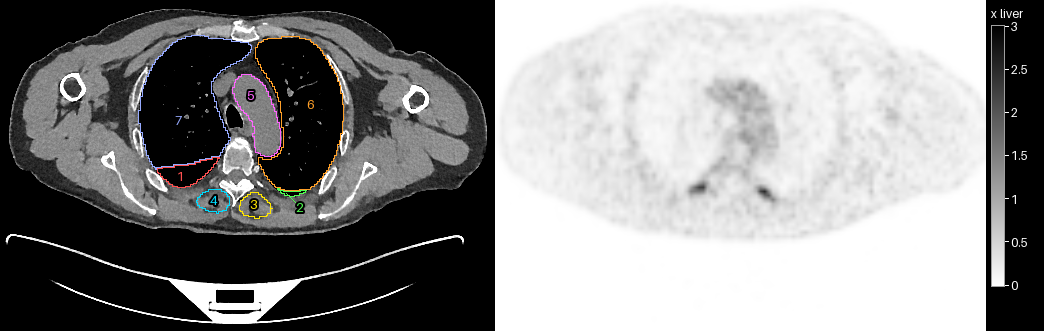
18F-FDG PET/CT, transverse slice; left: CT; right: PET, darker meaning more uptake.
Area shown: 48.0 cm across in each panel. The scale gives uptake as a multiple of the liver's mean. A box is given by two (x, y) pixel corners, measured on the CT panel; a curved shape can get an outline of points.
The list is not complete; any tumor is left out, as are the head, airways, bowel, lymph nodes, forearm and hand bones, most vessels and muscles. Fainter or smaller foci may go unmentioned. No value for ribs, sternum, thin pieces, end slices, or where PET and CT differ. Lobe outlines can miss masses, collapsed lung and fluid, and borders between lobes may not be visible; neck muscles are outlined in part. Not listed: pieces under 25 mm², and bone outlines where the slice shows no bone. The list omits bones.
Thoracic level.
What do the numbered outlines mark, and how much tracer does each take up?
1: right lower lobe, mean uptake 0.2 times the liver's
2: left lower lobe
3: left deep back muscles, mean uptake 0.5 times the liver's
4: right deep back muscles, mean uptake 0.4 times the liver's
5: aorta, mean uptake 0.8 times the liver's
6: left upper lobe, mean uptake 0.2 times the liver's
7: right upper lobe, mean uptake 0.2 times the liver's
There is a focus of increased uptake in the chest, left of the midline, next to the left deep back muscles and the left upper lobe (peak uptake 2.5 times the liver's mean), at (263, 187)-(275, 197). A focus of increased uptake lies in the chest, right of the midline, next to the right deep back muscles and the right lower lobe, at (196, 183)-(210, 192); peak uptake 2.2 times the liver's mean.